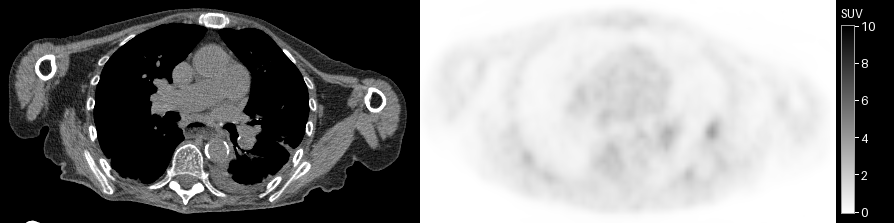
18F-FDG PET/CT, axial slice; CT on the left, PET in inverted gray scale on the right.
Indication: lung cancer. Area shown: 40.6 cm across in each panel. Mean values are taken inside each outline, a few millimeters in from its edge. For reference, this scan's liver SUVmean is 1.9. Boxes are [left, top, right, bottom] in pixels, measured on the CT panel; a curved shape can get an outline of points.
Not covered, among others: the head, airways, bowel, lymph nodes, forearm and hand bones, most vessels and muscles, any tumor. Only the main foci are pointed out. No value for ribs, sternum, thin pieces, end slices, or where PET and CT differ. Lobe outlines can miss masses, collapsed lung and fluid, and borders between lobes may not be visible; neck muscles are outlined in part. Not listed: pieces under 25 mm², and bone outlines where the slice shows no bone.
Thoracic level.
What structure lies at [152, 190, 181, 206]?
Right paraspinal muscles, mean SUV 1.0.
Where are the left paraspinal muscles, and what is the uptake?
At [191, 194, 219, 209]; mean SUV 1.0.
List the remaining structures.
Left humerus: [364, 87, 385, 112]; mean SUV 0.4
Upper lobe of the left lung: [220, 28, 308, 143]; mean SUV 0.5, well below the liver
Left scapula: [270, 161, 310, 200]
Sternum: [200, 13, 227, 27]
Right scapula: [86, 153, 112, 193]
Vertebra: [171, 145, 204, 178] and [169, 184, 202, 203]; mean SUV 2.0
Right ribs: [120, 36, 133, 44] and [98, 56, 108, 64] and [92, 76, 99, 84] and [88, 97, 94, 109] and [89, 127, 96, 141] and [100, 159, 113, 180] and [152, 170, 171, 188]
Right humerus: [35, 54, 55, 79]; mean SUV 0.5
Pulmonary artery: [160, 65, 248, 113] and [245, 134, 253, 146]; mean SUV 1.6, below the liver
Left ribs: [283, 50, 294, 63] and [305, 77, 313, 89] and [309, 99, 314, 110] and [306, 122, 311, 135] and [292, 150, 301, 166] and [202, 174, 222, 195] and [260, 177, 279, 196]
Upper lobe of the right lung: [94, 24, 205, 152]; mean SUV 0.5, well below the liver
Lower lobe of the right lung: [115, 117, 184, 183]; mean SUV 0.6, well below the liver
Aorta: [194, 45, 227, 76] and [205, 139, 228, 163]; mean SUV 1.4, below the liver
Lower lobe of the left lung: [229, 139, 288, 182]
A focus of increased uptake lies in the left lung field, in or next to the upper lobe of the left lung, at [286, 124, 297, 138]; SUV up to 3.8 here.